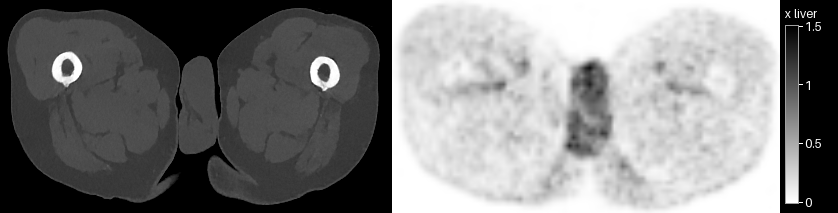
FDG PET/CT, axial view (bone window); left: CT; right: PET, darker meaning more uptake.
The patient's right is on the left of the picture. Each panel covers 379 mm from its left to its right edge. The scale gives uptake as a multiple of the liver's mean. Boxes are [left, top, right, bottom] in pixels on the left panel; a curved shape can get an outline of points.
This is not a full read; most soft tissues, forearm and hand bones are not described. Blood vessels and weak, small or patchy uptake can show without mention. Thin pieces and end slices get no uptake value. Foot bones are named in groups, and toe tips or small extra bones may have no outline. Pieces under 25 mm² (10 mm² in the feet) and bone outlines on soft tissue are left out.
The slice passes through the thighs.
| Structure | Location | Uptake |
|---|---|---|
| left gluteus maximus | [316, 131, 330, 153] | - |
| right gluteus maximus | [65, 145, 94, 167] | - |
| left femur | [310, 53, 340, 90] | mean uptake 0.1 times the liver's |
| right femur | [51, 50, 82, 86] | mean uptake 0.1 times the liver's |
Increased uptake between the thighs covers [174, 62, 218, 154] (peak uptake 1.4 times the liver's mean).